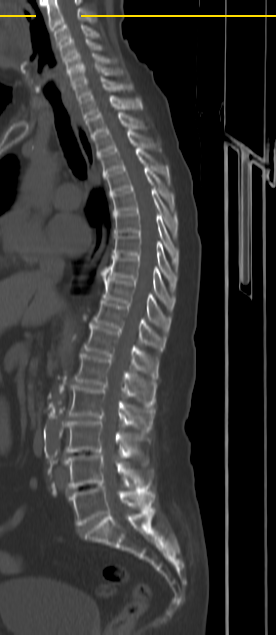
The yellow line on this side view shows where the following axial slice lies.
Level: C2.
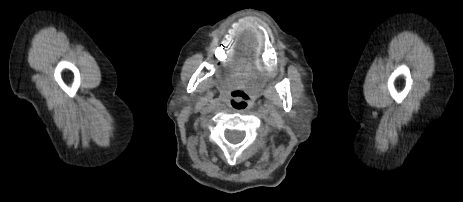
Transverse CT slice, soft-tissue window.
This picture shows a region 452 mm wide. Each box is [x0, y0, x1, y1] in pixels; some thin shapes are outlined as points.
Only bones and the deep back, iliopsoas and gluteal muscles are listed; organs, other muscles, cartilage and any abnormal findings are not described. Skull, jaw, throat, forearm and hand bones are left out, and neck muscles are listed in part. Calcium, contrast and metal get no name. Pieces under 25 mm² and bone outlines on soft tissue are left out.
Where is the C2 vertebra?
At [211, 113, 259, 164].
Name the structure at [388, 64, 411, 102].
Left humerus.
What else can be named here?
Right humerus: [54, 60, 79, 96]